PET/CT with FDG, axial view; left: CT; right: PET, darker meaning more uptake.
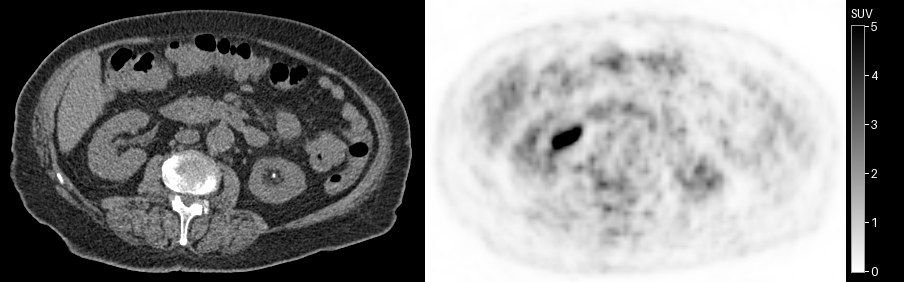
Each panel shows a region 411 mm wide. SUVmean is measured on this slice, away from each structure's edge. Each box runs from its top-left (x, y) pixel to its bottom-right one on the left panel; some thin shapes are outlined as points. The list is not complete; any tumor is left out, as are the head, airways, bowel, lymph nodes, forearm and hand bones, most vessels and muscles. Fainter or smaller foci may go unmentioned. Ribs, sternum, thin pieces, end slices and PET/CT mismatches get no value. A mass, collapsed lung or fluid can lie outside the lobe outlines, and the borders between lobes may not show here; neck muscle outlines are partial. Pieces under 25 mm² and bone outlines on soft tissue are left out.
The slice passes through the abdomen.
[{"structure": "left kidney", "location": "(249, 157) to (305, 202)", "uptake": "SUVmean about 1.7, similar to the liver"}, {"structure": "right kidney", "location": "(88, 109) to (148, 179)", "uptake": "SUVmean about 1.9, similar to the liver"}, {"structure": "liver", "location": "(57, 54) to (103, 151)", "uptake": "SUVmean about 1.8"}, {"structure": "pancreas", "location": "(186, 97) to (216, 121)", "uptake": "SUVmean about 2.2, above the liver"}, {"structure": "aorta", "location": "(206, 125) to (233, 151)", "uptake": "SUVmean about 1.1, below the liver"}, {"structure": "inferior vena cava", "location": "(175, 129) to (199, 142)", "uptake": "SUVmean about 1.7, similar to the liver"}, {"structure": "left deep back muscles", "location": "(191, 214) to (254, 253)", "uptake": "SUVmean about 0.7"}, {"structure": "right deep back muscles", "location": "(111, 209) to (177, 245)", "uptake": "SUVmean about 0.9"}, {"structure": "left psoas", "location": "(221, 168) to (237, 204)", "uptake": "SUVmean about 1.0"}, {"structure": "right psoas", "location": "(140, 157) to (160, 194)", "uptake": "SUVmean about 1.4"}, {"structure": "vertebrae (parts of two levels)", "location": "outline (174, 155) (177, 157) (173, 166) (175, 174) (191, 186) (214, 183) (213, 190) (191, 193) (168, 187) (163, 181) (161, 168) and (205, 200) to (208, 213) and (174, 202) to (200, 244)", "uptake": "SUVmean about 1.9"}]
Increased uptake in or close to the right kidney lies at (127, 127) to (155, 149); peak over SUV 5, where the scale ends.